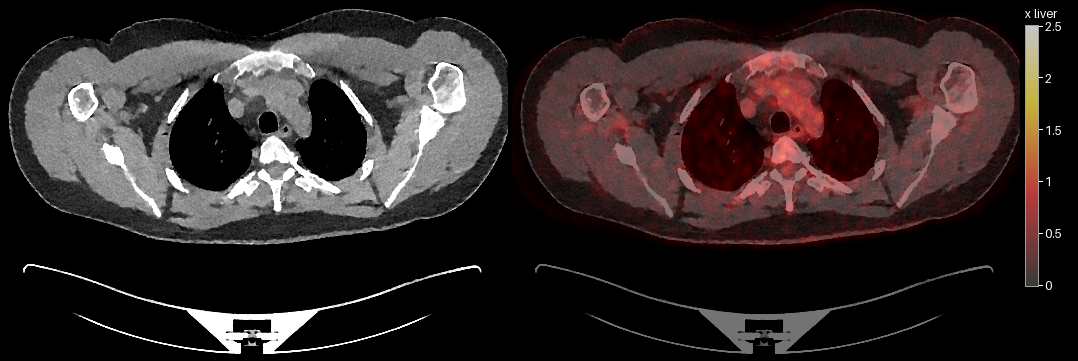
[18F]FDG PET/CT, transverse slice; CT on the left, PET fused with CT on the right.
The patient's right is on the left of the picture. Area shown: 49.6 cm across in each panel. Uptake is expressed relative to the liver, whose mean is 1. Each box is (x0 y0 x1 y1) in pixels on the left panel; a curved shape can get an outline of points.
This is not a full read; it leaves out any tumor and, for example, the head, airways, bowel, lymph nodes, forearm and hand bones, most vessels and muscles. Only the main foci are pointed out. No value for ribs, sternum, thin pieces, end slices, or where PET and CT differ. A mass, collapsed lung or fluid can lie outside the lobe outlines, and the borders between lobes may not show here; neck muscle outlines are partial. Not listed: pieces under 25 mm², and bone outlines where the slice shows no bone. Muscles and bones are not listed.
Thoracic level.
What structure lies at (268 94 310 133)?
Aorta.
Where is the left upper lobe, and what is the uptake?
At (298 78 366 180); mean uptake 0.2 times the liver's.
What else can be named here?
Right upper lobe: (169 82 254 191); mean uptake 0.3 times the liver's